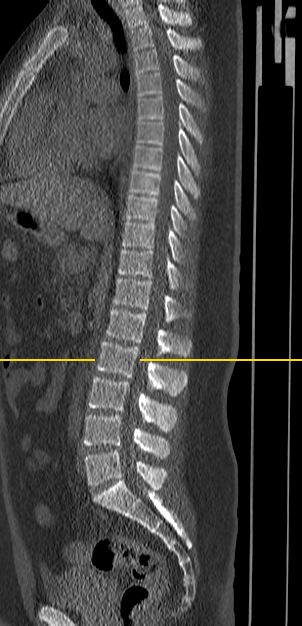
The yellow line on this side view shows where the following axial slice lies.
The line runs through the body of L2.
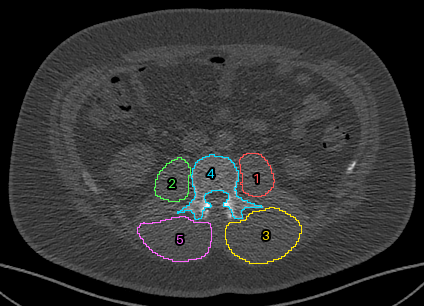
Transverse CT slice, bone window.
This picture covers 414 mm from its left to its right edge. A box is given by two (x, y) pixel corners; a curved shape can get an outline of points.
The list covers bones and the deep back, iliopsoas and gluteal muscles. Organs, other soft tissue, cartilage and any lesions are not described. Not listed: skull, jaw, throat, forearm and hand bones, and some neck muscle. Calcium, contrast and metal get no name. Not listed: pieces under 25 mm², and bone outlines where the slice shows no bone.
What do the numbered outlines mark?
1: left psoas
2: right psoas
3: left deep back muscles
4: L2 vertebra
5: right deep back muscles
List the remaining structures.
Left 11th rib: (348, 160)-(355, 172)
Right 11th rib: (83, 171)-(94, 190)